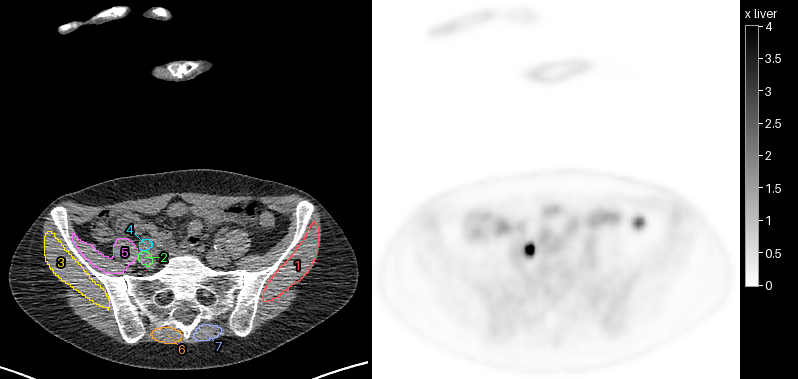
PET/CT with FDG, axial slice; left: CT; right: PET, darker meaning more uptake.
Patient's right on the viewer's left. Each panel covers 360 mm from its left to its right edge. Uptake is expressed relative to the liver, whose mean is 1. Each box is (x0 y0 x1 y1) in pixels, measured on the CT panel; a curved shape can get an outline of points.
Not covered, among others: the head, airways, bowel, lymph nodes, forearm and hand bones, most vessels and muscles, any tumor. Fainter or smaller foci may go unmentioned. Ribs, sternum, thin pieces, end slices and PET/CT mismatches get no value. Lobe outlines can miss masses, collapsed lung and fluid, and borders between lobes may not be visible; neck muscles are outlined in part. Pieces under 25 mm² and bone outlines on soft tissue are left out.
Pelvis.
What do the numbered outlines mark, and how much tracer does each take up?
1: left gluteus medius, mean uptake 0.3 times the liver's
2: right iliac vein
3: right gluteus medius, mean uptake 0.2 times the liver's
4: right iliac artery
5: right iliopsoas, mean uptake 0.2 times the liver's
6: right deep back muscles, mean uptake 0.2 times the liver's
7: left deep back muscles, mean uptake 0.2 times the liver's
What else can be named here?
Left iliac artery: (215 236 221 244)
Left iliac vein: (207 250 229 264); mean uptake 0.7 times the liver's
Left gluteus maximus: (258 291 294 321); mean uptake 0.2 times the liver's
Right gluteus maximus: outline 67,291 108,314 114,322 115,334 107,334 76,312 65,300; mean uptake 0.2 times the liver's
Left iliacus: outline 292,218 295,230 288,246 265,266 247,266 244,263 247,258 262,253 283,237; mean uptake 0.2 times the liver's
Left psoas: (222 230 249 257); mean uptake 0.3 times the liver's
Left ilium: outline 299,201 308,201 312,205 305,232 262,285 251,330 241,337 230,327 230,316 244,284 244,271 263,270 281,257 295,235; mean uptake 0.5 times the liver's
Right ilium: outline 59,205 66,210 69,237 78,252 101,273 116,278 126,276 126,293 145,331 134,343 122,337 104,284 76,257 59,232 50,213; mean uptake 0.5 times the liver's
Sacrum: (126 256 243 338); mean uptake 0.6 times the liver's
Further areas of uptake in the abdomen or pelvis: (152 243 162 256); peak over 4 x liver, where the scale ends.